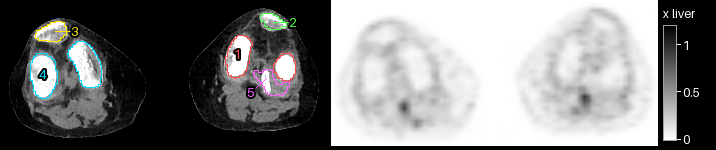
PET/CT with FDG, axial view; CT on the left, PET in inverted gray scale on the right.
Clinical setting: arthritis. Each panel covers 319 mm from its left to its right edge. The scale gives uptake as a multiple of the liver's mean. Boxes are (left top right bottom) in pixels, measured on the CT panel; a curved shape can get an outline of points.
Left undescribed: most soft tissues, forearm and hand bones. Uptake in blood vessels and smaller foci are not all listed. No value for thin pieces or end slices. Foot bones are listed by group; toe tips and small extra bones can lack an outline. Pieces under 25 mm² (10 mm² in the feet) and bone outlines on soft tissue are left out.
Level of the knees.
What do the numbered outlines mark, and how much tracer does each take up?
1: left femur, mean uptake 0.1 times the liver's
2: left patella, mean uptake 0.1 times the liver's
3: right patella, mean uptake 0.1 times the liver's
4: right femur, mean uptake 0.1 times the liver's
5: left tibia